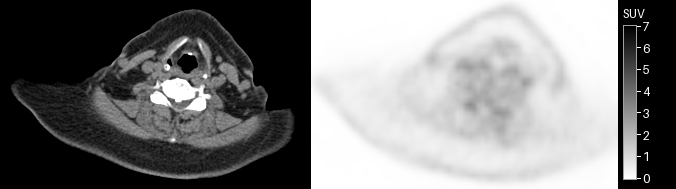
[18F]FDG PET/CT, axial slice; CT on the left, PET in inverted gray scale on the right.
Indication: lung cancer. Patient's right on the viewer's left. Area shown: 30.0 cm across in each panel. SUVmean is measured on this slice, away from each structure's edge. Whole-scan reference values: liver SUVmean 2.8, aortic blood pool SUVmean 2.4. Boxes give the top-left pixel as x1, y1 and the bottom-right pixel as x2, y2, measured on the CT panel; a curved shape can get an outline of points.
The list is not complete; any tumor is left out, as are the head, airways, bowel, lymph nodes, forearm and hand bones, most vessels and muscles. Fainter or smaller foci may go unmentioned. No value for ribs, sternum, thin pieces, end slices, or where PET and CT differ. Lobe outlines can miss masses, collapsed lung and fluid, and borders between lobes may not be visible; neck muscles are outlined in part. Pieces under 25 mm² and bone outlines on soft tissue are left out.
Middle of the neck.
| Structure | Location | Uptake |
|---|---|---|
| left paraspinal muscles (part) | x1=186 y1=120 x2=197 y2=132 | - |
| cervical vertebrae (parts of two levels) | x1=153 y1=79 x2=209 y2=101 and x1=152 y1=91 x2=168 y2=102 and x1=150 y1=96 x2=166 y2=104 and x1=187 y1=99 x2=205 y2=110 | mean SUV 2.1 |